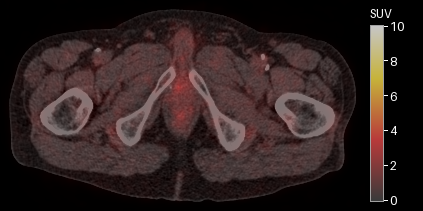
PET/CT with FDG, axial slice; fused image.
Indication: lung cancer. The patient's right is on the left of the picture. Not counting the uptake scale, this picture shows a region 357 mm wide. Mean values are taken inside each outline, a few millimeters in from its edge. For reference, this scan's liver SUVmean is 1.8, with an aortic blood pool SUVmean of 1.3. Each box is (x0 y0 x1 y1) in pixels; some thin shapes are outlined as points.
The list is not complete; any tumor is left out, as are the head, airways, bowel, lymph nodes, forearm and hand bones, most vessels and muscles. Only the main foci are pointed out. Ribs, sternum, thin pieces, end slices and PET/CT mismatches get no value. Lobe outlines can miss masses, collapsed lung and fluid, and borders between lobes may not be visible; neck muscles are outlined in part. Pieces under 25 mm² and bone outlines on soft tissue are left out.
The slice passes through the pelvis.
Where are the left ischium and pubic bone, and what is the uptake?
Outline 192,68 203,79 215,107 228,119 243,125 244,138 237,149 227,150 219,141 215,123 188,78 188,70; SUVmean 0.6.
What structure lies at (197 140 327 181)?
Left gluteus maximus, SUVmean 0.5.
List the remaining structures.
Left iliopsoas: (272 68 299 90); SUVmean 0.8
Right iliopsoas: (69 71 91 88); SUVmean 0.8
Right femur: (40 88 92 134); SUVmean 0.5
Right inferior pubic (ischiopubic) ramus and ischium: outline 170,67 174,70 174,78 152,103 137,141 131,145 122,142 116,133 116,122 144,106 159,77; SUVmean 0.5
Right gluteus maximus: (37 135 165 173); SUVmean 0.5
Left femur: (275 92 334 137); SUVmean 0.4